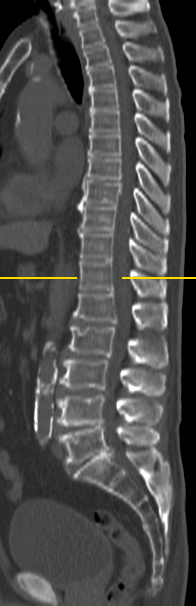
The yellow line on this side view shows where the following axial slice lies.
The line crosses the T12 vertebral body.
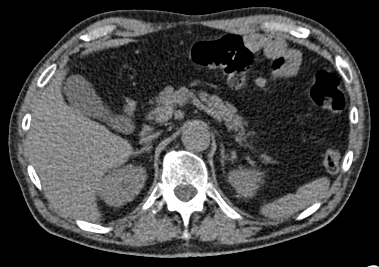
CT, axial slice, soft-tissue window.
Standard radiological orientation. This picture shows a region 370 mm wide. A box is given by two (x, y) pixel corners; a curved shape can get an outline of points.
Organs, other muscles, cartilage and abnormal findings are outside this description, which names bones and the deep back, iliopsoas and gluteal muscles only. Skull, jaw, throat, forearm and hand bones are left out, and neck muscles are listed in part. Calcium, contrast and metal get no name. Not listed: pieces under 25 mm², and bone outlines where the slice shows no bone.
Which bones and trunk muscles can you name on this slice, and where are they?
Structures:
- T12: (162, 151)-(206, 227)
- Left rib 8: (336, 63)-(351, 80)
- Left rib 9: (352, 108)-(357, 122)
- Left rib 10: (344, 151)-(352, 170)
- Left rib 11: (298, 203)-(320, 217)
- Left rib 12: (209, 186)-(240, 217)
- Right rib 8: (38, 65)-(55, 85)
- Right rib 9: (22, 114)-(29, 128)
- Right rib 10: (28, 166)-(40, 188)
- Right rib 11: (76, 220)-(109, 232)
- Right rib 12: (142, 185)-(160, 208)
- Left paraspinal muscles: (193, 212)-(249, 241)
- Right paraspinal muscles: (122, 214)-(178, 241)